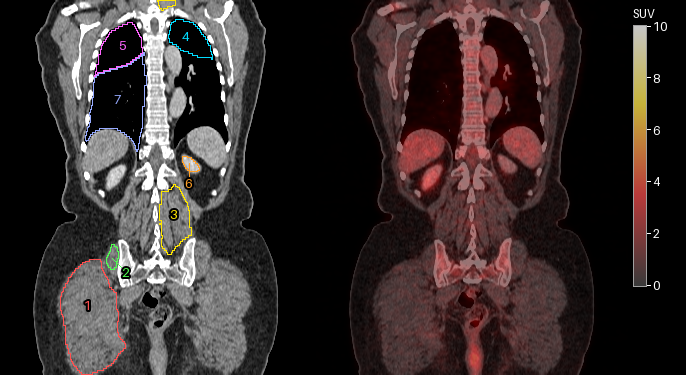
FDG PET/CT, coronal reformat; left: CT; right: fused PET/CT.
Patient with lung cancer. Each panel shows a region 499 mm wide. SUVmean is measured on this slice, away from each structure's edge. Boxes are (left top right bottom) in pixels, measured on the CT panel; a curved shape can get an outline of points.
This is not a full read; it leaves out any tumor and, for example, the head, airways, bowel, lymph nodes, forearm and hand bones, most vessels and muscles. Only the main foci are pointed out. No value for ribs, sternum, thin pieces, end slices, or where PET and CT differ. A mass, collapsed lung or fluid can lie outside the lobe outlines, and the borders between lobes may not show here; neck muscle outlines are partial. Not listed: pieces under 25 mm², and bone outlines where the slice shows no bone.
The plane lies in the back part of the trunk.
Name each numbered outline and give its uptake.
1: right gluteus maximus, mean SUV 0.7
2: right gluteus medius, mean SUV 0.8
3: left paraspinal muscles, mean SUV 0.9
4: upper lobe of the left lung, mean SUV 0.5
5: upper lobe of the right lung, mean SUV 0.5
6: left kidney
7: lower lobe of the right lung, mean SUV 0.7
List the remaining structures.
Right kidney: (107 165 125 186); mean SUV 2.9
Liver: (84 129 128 171); mean SUV 2.5
Lower lobe of the left lung: (175 51 226 145); mean SUV 0.7
Spleen: (187 127 224 168); mean SUV 2.3
Aorta: (164 45 181 80) and (169 84 185 117); mean SUV 1.9
Right paraspinal muscles: (120 191 152 256) and (131 0 148 12); mean SUV 0.9
Left gluteus maximus: (194 259 246 368); mean SUV 0.6
Left gluteus medius: (194 240 210 271); mean SUV 0.6
Left iliac bone: (180 238 195 286); mean SUV 2.0
Right iliac bone: (117 240 133 286); mean SUV 2.0
Sacrum: (128 251 183 284); mean SUV 1.6
Right clavicle: (79 2 88 6)
Left scapula: outline 228,0 232,2 232,5 229,14 222,22 222,25 229,45 230,61 232,64 232,83 228,83 228,77 230,76 231,69 228,57 227,41 223,33 222,26 218,21 208,20 205,16 206,11 209,17 212,17 213,15 214,19 216,15 217,17 220,17 224,10 225,2 227,2; mean SUV 1.2
Right scapula: outline 97,21 99,22 98,25 85,31 81,37 80,63 77,77 80,96 77,96 72,71 74,62 78,59 81,36 80,24 91,24 and (62 4 77 16); mean SUV 1.0
Vertebrae (parts of 18 levels): (150 0 155 3) and (147 4 159 12) and (156 7 172 20) and (133 11 151 21) and (143 21 152 35) and (156 21 163 35) and (146 36 163 48) and (146 49 162 61) and (147 62 162 74) and (147 73 163 85) and (146 86 165 98) and (146 99 166 111) and (145 114 168 126) and (144 129 169 143) and (143 146 150 155) and (161 146 169 156) and (136 163 151 188) and (158 163 173 188) and (142 180 146 188) and (163 180 168 188) and (150 187 158 201) and (152 206 157 220) and (154 225 159 237) and (149 238 159 252); mean SUV 2.1
Right ribs: (119 13 132 21) and (137 22 141 27) and (101 28 108 36) and (143 34 146 40) and (96 39 100 46) and (93 51 97 57) and (90 62 95 70) and (89 75 93 81) and (88 90 92 100) and (85 114 88 125) and (82 142 85 151) and (139 150 143 158) and (84 172 88 179) and (100 189 103 196)
Left ribs: (174 9 185 16) and (165 21 169 27) and (198 22 205 31) and (163 32 166 40) and (208 36 212 42) and (212 49 217 55) and (216 62 219 68) and (220 75 222 83) and (220 92 224 100) and (223 114 226 125) and (225 142 229 151) and (169 152 172 158) and (220 169 224 175) and (211 189 215 194)
Focal uptake in the region below the hip bones, near the midline, at (156 354 159 357): SUV up to 4.0 here.